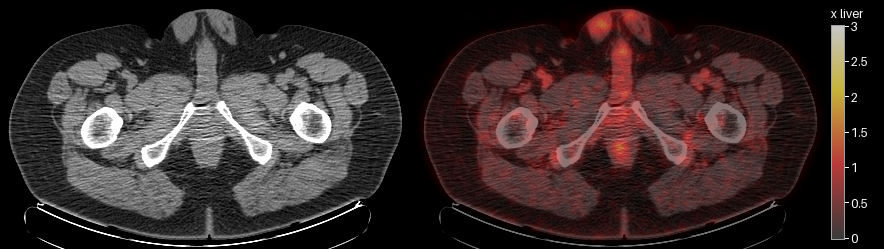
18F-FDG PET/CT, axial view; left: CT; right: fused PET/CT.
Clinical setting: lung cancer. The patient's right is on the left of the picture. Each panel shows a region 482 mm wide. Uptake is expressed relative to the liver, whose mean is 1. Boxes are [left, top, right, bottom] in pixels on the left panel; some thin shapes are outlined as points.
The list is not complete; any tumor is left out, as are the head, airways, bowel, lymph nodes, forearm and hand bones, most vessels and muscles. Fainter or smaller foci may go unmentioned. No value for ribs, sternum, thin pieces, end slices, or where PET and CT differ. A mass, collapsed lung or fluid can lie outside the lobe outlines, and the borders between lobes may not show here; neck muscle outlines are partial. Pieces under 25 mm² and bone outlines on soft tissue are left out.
Pelvic level.
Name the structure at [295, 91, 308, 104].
Left iliopsoas.
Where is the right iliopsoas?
At [106, 94, 120, 108].
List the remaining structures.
Left inferior pubic (ischiopubic) ramus and ischium: outline 218,102 224,103 232,118 244,130 271,145 271,153 266,162 262,164 252,157 245,142 216,108; mean uptake 0.4 times the liver's
Right gluteus maximus: [67, 153, 180, 215]; mean uptake 0.3 times the liver's
Left gluteus maximus: [236, 149, 347, 213]; mean uptake 0.3 times the liver's
Right inferior pubic (ischiopubic) ramus and ischium: outline 189,103 196,108 169,143 163,158 151,166 146,165 142,158 143,147 165,137 179,123; mean uptake 0.4 times the liver's
Left femur: [290, 102, 331, 142]; mean uptake 0.2 times the liver's
Right femur: [80, 107, 122, 148]; mean uptake 0.3 times the liver's